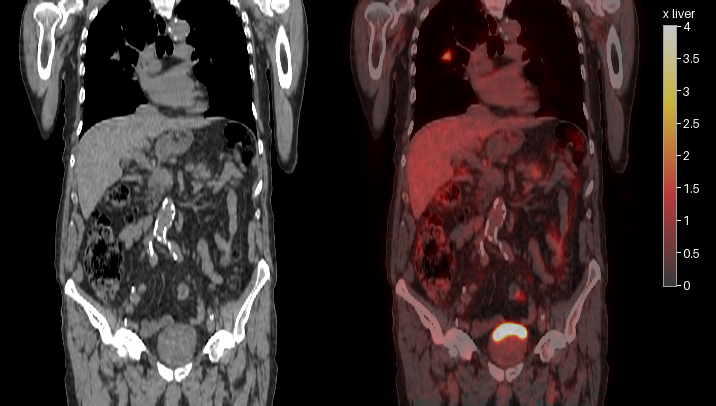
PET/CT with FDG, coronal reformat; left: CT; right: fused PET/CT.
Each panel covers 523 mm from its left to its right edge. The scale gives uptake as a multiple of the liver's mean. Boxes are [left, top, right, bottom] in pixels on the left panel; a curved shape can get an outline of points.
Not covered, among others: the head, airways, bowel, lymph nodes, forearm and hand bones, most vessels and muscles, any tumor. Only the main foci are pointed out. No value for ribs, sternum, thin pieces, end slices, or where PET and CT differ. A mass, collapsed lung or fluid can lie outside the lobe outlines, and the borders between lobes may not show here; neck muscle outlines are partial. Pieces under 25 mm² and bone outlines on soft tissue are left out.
The plane lies in the middle of the trunk.
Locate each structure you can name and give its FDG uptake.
The urinary bladder is at [158, 328, 195, 364], peak above 4 times the liver's mean, the top of the scale. Liver, outline 119,116 135,116 136,119 141,119 142,122 155,122 160,116 163,116 164,119 201,119 204,124 201,124 200,127 189,127 188,130 184,130 183,127 177,127 176,130 163,130 158,136 152,137 152,140 149,141 149,146 131,149 127,155 119,159 121,174 118,180 105,187 102,196 95,203 93,211 90,212 88,218 84,218 79,202 76,177 77,150 81,137 84,131 88,131 97,122 105,122 106,119 118,119, mean uptake on this slice 1.0 times the whole liver's mean. The left lower lobe is at outline 231,106 237,106 238,109 248,112 249,116 253,116 256,133 251,130 248,124 245,124 244,121 238,121 237,118 227,118 226,115 206,115 206,112 209,112 210,109 216,109 217,112 220,112 221,109 230,109. Right lower lobe, [80, 91, 146, 136], mean uptake 0.1 times the liver's. Right middle lobe [84, 62, 139, 96]: mean uptake 0.2 times the liver's. The left upper lobe is at [174, 0, 252, 115], mean uptake 0.2 times the liver's. The right upper lobe is at [84, 0, 156, 71], mean uptake 0.2 times the liver's. Pancreas, [147, 175, 167, 199] and [191, 166, 209, 180], mean uptake 0.8 times the liver's. Spleen at [236, 153, 237, 158]. The stomach is at [155, 128, 193, 158], mean uptake 0.6 times the liver's. Myocardium: [189, 94, 205, 115]. Left atrium [147, 69, 193, 105]: mean uptake 0.7 times the liver's. The aorta is at [154, 200, 173, 233] and [170, 19, 189, 36], mean uptake 0.6 times the liver's. The left common iliac artery is at outline 160,234 165,234 166,240 173,240 173,243 177,244 182,261 174,258 172,253 169,252 169,247 165,243 161,243 161,240 158,239. Left iliac artery at [208, 309, 213, 318]. Right common iliac artery at [144, 237, 157, 264] and [154, 234, 157, 239]. Right external iliac artery: [125, 319, 127, 324]. Left external iliac vein: [207, 319, 214, 333]. Left common iliac vein: [169, 256, 180, 264] and [161, 250, 164, 252]. The right external iliac vein is at [128, 322, 132, 330]. Inferior vena cava [136, 103, 159, 121]: mean uptake 0.6 times the liver's. The portal and splenic vein is at outline 131,150 140,150 150,166 159,166 160,169 165,169 171,175 172,180 164,180 163,177 158,177 145,165 140,165 140,162 136,161 135,158 129,158 128,161 125,161 124,156 127,156 and [184, 166, 193, 171], mean uptake 0.6 times the liver's. Pulmonary artery [144, 56, 160, 71] and [174, 44, 190, 58]: mean uptake 0.6 times the liver's. The left gluteus medius is at [255, 284, 269, 346], mean uptake 0.2 times the liver's. Right gluteus medius, [68, 312, 81, 343], mean uptake 0.3 times the liver's. The left gluteus minimus is at [247, 300, 258, 349], mean uptake 0.2 times the liver's. Right gluteus minimus outline 74,303 77,303 83,309 89,324 93,328 94,339 91,346 87,346 84,328 79,321: mean uptake 0.3 times the liver's. Left iliopsoas, outline 253,272 256,272 256,280 250,296 237,312 231,327 228,330 218,330 216,327 216,315 226,303 239,299 243,290 248,286 and [228, 356, 243, 380], mean uptake 0.2 times the liver's. The right iliopsoas is at outline 88,300 94,300 100,306 105,306 106,309 116,312 122,325 120,330 115,333 106,319 103,318 103,315 96,308 93,308 and [100, 356, 112, 377], mean uptake 0.3 times the liver's. Left ilium and acetabulum, outline 262,259 267,265 269,277 261,284 256,296 253,297 248,318 243,328 244,336 242,339 235,339 232,336 229,340 229,346 223,350 223,355 220,355 215,361 211,361 203,350 209,343 210,337 213,337 218,331 226,331 227,334 234,333 235,322 240,309 243,308 256,286 258,265, mean uptake 0.4 times the liver's. The left pubic bone is at [174, 362, 190, 380], mean uptake 0.4 times the liver's. The right ilium and acetabulum are at outline 67,281 72,281 81,300 86,300 93,309 96,309 99,315 102,315 111,334 116,334 122,328 125,331 131,331 141,340 146,352 140,358 132,358 124,349 115,346 114,343 105,343 99,328 92,324 84,306 65,293, mean uptake 0.5 times the liver's. Right pubic bone [158, 362, 172, 380]: mean uptake 0.5 times the liver's. The right femur is at [117, 347, 127, 355]. Left humerus, [276, 25, 290, 86] and [271, 0, 288, 15], mean uptake 0.2 times the liver's. Right humerus, [34, 3, 61, 77], mean uptake 0.3 times the liver's. Left scapula [253, 0, 272, 15]: mean uptake 0.4 times the liver's. The right scapula is at [58, 0, 82, 27], mean uptake 0.3 times the liver's. Vertebra, [154, 0, 173, 15], mean uptake 0.7 times the liver's. Right ribs: [89, 9, 97, 21] and [82, 28, 86, 40] and [80, 44, 85, 55] and [80, 66, 84, 74] and [80, 87, 84, 102] and [77, 122, 81, 133] and [70, 156, 73, 168] and [72, 194, 76, 199]. Left ribs at [231, 0, 239, 8] and [242, 12, 247, 24] and [245, 28, 250, 36] and [247, 44, 251, 52] and [250, 66, 253, 80] and [252, 103, 256, 118] and [259, 141, 262, 152].
On PET there is increased uptake at [161, 322, 195, 339], in or next to the urinary bladder (peak above 4 times the liver's mean, the top of the scale).
There is a focus of increased uptake in the right lung field, in or next to the right upper lobe (peak uptake 2.1 times the liver's mean), at [112, 50, 119, 58].